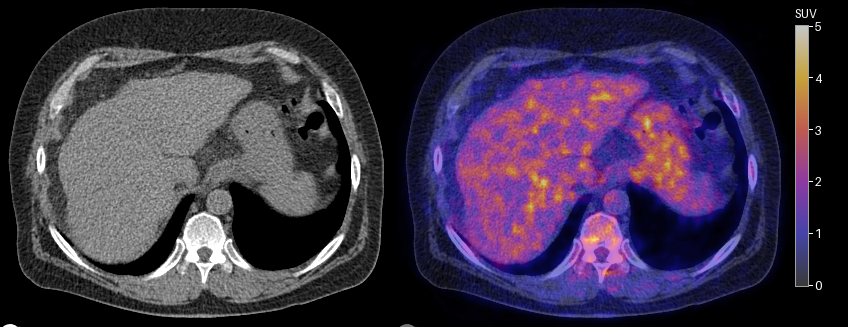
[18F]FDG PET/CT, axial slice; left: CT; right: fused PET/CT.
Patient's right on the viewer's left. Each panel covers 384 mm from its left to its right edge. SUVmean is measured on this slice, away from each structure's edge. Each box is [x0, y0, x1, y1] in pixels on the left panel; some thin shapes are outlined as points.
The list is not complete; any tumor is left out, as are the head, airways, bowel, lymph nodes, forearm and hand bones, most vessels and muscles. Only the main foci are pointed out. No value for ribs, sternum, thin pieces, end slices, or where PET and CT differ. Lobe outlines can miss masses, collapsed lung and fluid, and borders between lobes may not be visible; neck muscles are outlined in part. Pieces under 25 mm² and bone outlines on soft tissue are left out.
Lower chest and upper abdomen.
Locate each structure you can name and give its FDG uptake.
Liver [57, 70, 250, 263]: mean SUV 2.3. The lower lobe of the left lung is at outline 322,102 326,102 335,113 350,159 349,195 340,226 318,251 297,265 273,269 253,265 234,237 234,201 230,189 233,184 258,196 288,218 304,218 326,210 344,185 344,173 338,166 341,141 331,129, mean SUV 0.3, well below the liver. Lower lobe of the right lung outline 188,198 189,205 180,229 160,265 141,274 117,274 104,268 127,266 146,255: mean SUV 0.5, well below the liver. Spleen [261, 172, 317, 212]: mean SUV 2.0, similar to the liver. Stomach with its contents, [227, 101, 295, 185], mean SUV 2.8; within 1 cm of its outline or inside it: peak above the display maximum of SUV 5. The aorta is at [205, 189, 232, 214], mean SUV 1.6, below the liver. IVC at [176, 176, 180, 182]. Left paraspinal muscles [210, 269, 264, 297]: mean SUV 1.2. The right paraspinal muscles are at [142, 267, 200, 299], mean SUV 1.1. The vertebrae (parts of two levels) are at [184, 213, 232, 272] and [197, 264, 212, 283] and [177, 264, 184, 271], mean SUV 2.6. The right ribs are at [51, 102, 59, 109] and [37, 146, 44, 171] and [49, 226, 89, 268] and outline 178,240 183,243 184,251 176,264 160,275 147,279 172,255. Left ribs at [325, 89, 341, 115] and [351, 155, 360, 188] and outline 342,233 343,238 337,248 320,263 298,274 310,266 322,250 and [224, 240, 252, 269].